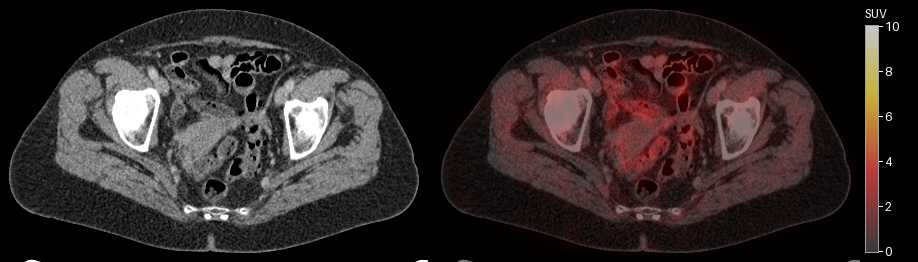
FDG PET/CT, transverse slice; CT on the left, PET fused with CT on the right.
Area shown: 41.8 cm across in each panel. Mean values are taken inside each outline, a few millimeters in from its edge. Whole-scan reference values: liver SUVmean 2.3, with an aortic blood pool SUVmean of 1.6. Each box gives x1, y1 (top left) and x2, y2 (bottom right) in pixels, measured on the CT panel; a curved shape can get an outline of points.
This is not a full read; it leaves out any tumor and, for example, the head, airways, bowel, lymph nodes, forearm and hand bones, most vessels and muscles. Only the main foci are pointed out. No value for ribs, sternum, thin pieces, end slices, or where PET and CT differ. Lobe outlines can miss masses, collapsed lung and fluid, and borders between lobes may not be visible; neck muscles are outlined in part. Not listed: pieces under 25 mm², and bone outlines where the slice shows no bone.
The slice passes through the pelvis.
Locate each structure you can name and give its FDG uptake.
[{"structure": "left external iliac or femoral artery", "location": "x1=286 y1=79 x2=294 y2=90"}, {"structure": "right external iliac or femoral artery", "location": "x1=148 y1=67 x2=156 y2=78"}, {"structure": "left external iliac or femoral vein", "location": "x1=274 y1=85 x2=288 y2=104"}, {"structure": "right external iliac or femoral vein", "location": "x1=155 y1=76 x2=168 y2=93"}, {"structure": "left gluteus maximus", "location": "outline 366,156 373,156 373,173 362,183 326,193 271,220 254,217 255,211 272,194 296,184 317,168", "uptake": "SUVmean 0.7"}, {"structure": "right gluteus maximus", "location": "outline 66,147 104,154 133,168 167,193 181,208 182,217 169,217 66,169 60,161 61,151", "uptake": "SUVmean 0.7"}, {"structure": "left gluteus medius", "location": "x1=326 y1=94 x2=378 y2=158", "uptake": "SUVmean 0.9"}, {"structure": "right gluteus medius", "location": "x1=58 y1=90 x2=94 y2=147", "uptake": "SUVmean 1.1"}, {"structure": "left gluteus minimus", "location": "outline 342,93 350,96 347,121 327,149 314,153 337,112", "uptake": "SUVmean 0.9"}, {"structure": "right gluteus minimus", "location": "x1=91 y1=90 x2=120 y2=141", "uptake": "SUVmean 0.9"}, {"structure": "left iliopsoas", "location": "x1=292 y1=71 x2=339 y2=98", "uptake": "SUVmean 1.2"}, {"structure": "right iliopsoas", "location": "x1=108 y1=61 x2=150 y2=87", "uptake": "SUVmean 1.2"}, {"structure": "left ilium and acetabulum", "location": "x1=283 y1=97 x2=327 y2=158", "uptake": "SUVmean 0.8"}, {"structure": "right ilium and acetabulum", "location": "x1=114 y1=88 x2=159 y2=150", "uptake": "SUVmean 1.0"}, {"structure": "sacrum", "location": "x1=202 y1=207 x2=230 y2=218 and x1=185 y1=205 x2=196 y2=212 and x1=235 y1=208 x2=247 y2=213"}]